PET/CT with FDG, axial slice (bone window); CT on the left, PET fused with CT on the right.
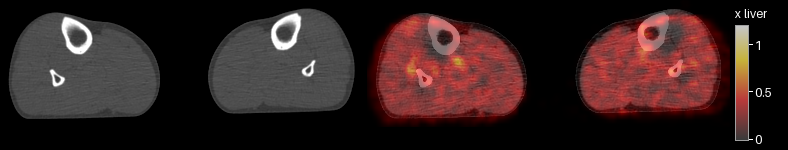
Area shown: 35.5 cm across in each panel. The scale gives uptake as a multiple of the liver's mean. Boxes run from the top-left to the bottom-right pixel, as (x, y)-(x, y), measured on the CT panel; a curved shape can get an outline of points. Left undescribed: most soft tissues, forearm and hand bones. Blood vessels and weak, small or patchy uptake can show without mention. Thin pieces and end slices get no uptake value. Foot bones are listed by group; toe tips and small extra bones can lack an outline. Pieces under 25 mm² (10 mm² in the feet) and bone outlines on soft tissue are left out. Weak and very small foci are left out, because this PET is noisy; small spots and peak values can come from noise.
The slice passes through the lower legs.
| Structure | Location | Uptake |
|---|---|---|
| left fibula | (301, 60)-(315, 77) | - |
| right fibula | (49, 69)-(64, 87) | - |
| left tibia | (270, 12)-(301, 51) | mean uptake 0.3 times the liver's |
| right tibia | (60, 16)-(92, 55) | mean uptake 0.2 times the liver's |